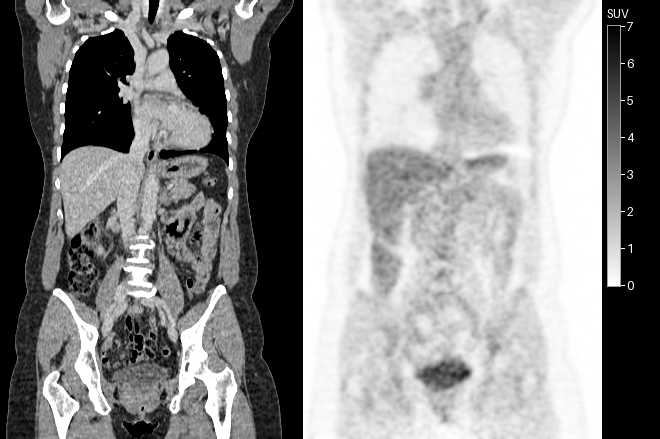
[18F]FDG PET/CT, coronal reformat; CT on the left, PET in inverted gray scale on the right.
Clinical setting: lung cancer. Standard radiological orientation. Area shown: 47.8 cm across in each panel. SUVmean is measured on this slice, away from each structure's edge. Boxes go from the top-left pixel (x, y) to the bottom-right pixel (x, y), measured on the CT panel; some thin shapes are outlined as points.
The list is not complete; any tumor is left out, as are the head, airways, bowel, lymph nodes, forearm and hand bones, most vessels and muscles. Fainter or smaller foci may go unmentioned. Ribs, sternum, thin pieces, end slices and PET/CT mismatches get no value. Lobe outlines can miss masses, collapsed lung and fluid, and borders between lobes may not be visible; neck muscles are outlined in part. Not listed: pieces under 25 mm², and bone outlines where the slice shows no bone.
The plane lies in the middle of the trunk.
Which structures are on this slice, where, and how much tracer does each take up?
Left adrenal gland: (160, 188) to (167, 203). Urinary bladder, (113, 364) to (166, 384), peak SUV 6.3 in this picture. The liver is at (60, 146) to (125, 237) and (134, 161) to (144, 181), SUVmean 2.9. Left lower lobe, (200, 133) to (228, 162) and (160, 150) to (186, 157), SUVmean 0.3. Right lower lobe, (60, 92) to (132, 158), SUVmean 0.5. The right middle lobe is at (88, 90) to (129, 112), SUVmean 0.7. Left upper lobe, (167, 32) to (227, 132), SUVmean 0.5. Right upper lobe (67, 30) to (134, 93): SUVmean 0.4. The pancreas is at (168, 178) to (195, 202), SUVmean 1.7. The stomach is at (159, 156) to (207, 177), SUVmean 2.4. The left thyroid lobe is at (156, 0) to (164, 20). Right thyroid lobe: (141, 0) to (148, 18). The myocardium is at outline (182, 103) (191, 105) (209, 120) (212, 128) (212, 138) (206, 145) (195, 149) (182, 149) (181, 147) (168, 145) (165, 142) (164, 135) (166, 131) (169, 138) (175, 143) (200, 143) (204, 138) (205, 128) (203, 122) (193, 113) (179, 108), SUVmean 1.3. Left atrium (142, 98) to (176, 127): SUVmean 2.1. Right atrium (132, 111) to (156, 138): SUVmean 1.8. The left ventricle is at (167, 109) to (204, 143), SUVmean 1.7. Aorta, (142, 171) to (157, 232) and (147, 51) to (167, 76), SUVmean 2.1. Left iliac artery: outline (156, 296) (158, 296) (159, 298) (161, 298) (165, 309) (169, 313) (169, 316) (173, 319) (175, 323) (174, 325) (171, 325) (170, 324) (170, 321) (168, 320) (167, 311) (163, 307) (161, 307) (160, 305) (156, 305). Right iliac artery at (104, 304) to (114, 320). Left iliac vein, (139, 296) to (155, 307) and (168, 325) to (176, 340), SUVmean 1.6. The right iliac vein is at (114, 283) to (125, 309) and (102, 317) to (112, 335), SUVmean 1.6. The inferior vena cava is at (117, 133) to (148, 241), SUVmean 2.0. Portal and splenic vein at (167, 184) to (172, 188). Pulmonary artery, (146, 71) to (174, 91), SUVmean 2.0. Left gluteus medius (212, 295) to (241, 363): SUVmean 1.2. Right gluteus medius, (38, 296) to (68, 374), SUVmean 1.1. Left gluteus minimus (203, 321) to (221, 365): SUVmean 1.2. Right gluteus minimus, (60, 321) to (79, 369), SUVmean 1.3. Left iliopsoas outline (160, 253) (170, 266) (180, 287) (183, 305) (178, 315) (179, 319) (198, 302) (202, 302) (210, 295) (206, 309) (194, 324) (183, 331) (179, 329) (175, 319) (170, 316) (159, 294): SUVmean 1.1. The right iliopsoas is at outline (115, 261) (119, 263) (119, 275) (110, 307) (97, 325) (88, 324) (79, 316) (72, 303) (71, 296) (90, 310) (95, 310) (98, 289) (109, 266), SUVmean 1.1. Left ilium and acetabulum outline (217, 285) (223, 285) (225, 292) (219, 296) (202, 328) (200, 344) (202, 345) (202, 350) (206, 353) (206, 357) (191, 364) (189, 370) (193, 375) (193, 382) (186, 385) (180, 393) (179, 373) (182, 365) (182, 332) (194, 325) (203, 316): SUVmean 1.9. Left inferior pubic (ischiopubic) ramus and ischium, (168, 396) to (178, 414), SUVmean 1.5. The right ilium, acetabulum and ischium are at outline (54, 289) (59, 289) (67, 296) (76, 314) (85, 323) (94, 326) (96, 330) (94, 359) (99, 375) (99, 387) (108, 403) (108, 414) (101, 414) (96, 410) (95, 401) (90, 399) (88, 386) (84, 384) (74, 367) (81, 346) (78, 328) (67, 306) (57, 295) (53, 294), SUVmean 1.8. The left clavicle is at (179, 8) to (192, 18). Right clavicle at (105, 11) to (116, 20). Left femur (188, 358) to (236, 438): SUVmean 1.2. Right femur (43, 371) to (78, 438): SUVmean 1.2. The left humerus is at (236, 0) to (256, 18), SUVmean 1.2. Right humerus, (46, 0) to (69, 23), SUVmean 1.0. Vertebrae (parts of three levels): (132, 244) to (151, 250) and (128, 259) to (145, 262) and outline (128, 266) (132, 266) (133, 268) (146, 268) (147, 270) (150, 270) (145, 273) (142, 271) (138, 278) (140, 283) (148, 283) (148, 286) (147, 284) (133, 284) (130, 282) (136, 280) (137, 278) (131, 269) (124, 269) and (129, 289) to (155, 295). The right ribs are at (102, 28) to (113, 35) and (81, 36) to (87, 40) and (73, 47) to (77, 52) and (66, 62) to (71, 72) and (62, 84) to (66, 93) and (60, 103) to (64, 113) and (60, 124) to (63, 134) and (57, 148) to (59, 160) and (55, 180) to (59, 188) and (57, 210) to (61, 215). Left ribs at (182, 30) to (195, 35) and (207, 39) to (213, 44) and (217, 51) to (221, 57) and (222, 68) to (226, 80) and (225, 90) to (228, 100) and (228, 113) to (230, 121) and (227, 133) to (230, 142) and (229, 158) to (231, 168) and (228, 189) to (231, 198).